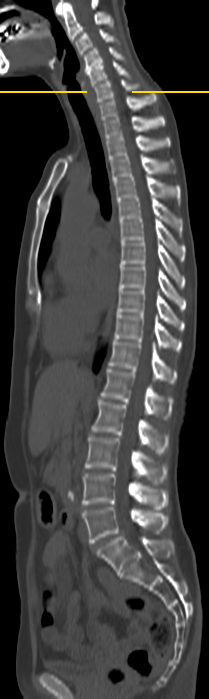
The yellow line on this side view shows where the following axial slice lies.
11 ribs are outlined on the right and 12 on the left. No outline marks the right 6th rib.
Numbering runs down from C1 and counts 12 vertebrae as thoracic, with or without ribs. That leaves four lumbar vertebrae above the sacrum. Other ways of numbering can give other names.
The slice is at C6.
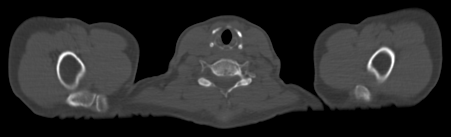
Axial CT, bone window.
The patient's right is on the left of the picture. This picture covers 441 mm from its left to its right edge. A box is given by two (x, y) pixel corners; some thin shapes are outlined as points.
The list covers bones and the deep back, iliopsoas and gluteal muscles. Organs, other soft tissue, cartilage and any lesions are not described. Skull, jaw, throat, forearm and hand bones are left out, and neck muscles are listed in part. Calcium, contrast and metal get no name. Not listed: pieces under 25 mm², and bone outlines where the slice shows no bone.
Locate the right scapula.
At (66, 89)-(95, 107).
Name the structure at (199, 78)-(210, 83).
Part of C7.
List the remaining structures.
Right humerus: (56, 51)-(86, 92)
C6 vertebra: outline (222, 58) (239, 64) (247, 61) (241, 72) (245, 78) (248, 77) (246, 70) (253, 73) (250, 83) (235, 86) (223, 94) (222, 90) (225, 92) (242, 78) (238, 74) (214, 74) (208, 66) (202, 71) (200, 63) (200, 59) (213, 64) and (202, 83)-(214, 86)
Left deep back muscles (part): (232, 89)-(254, 108)
Right clavicle: (95, 95)-(107, 110)
Left humerus: (366, 46)-(394, 85)
Left scapula: (354, 84)-(371, 102)
Right deep back muscles (part): (188, 89)-(218, 108)